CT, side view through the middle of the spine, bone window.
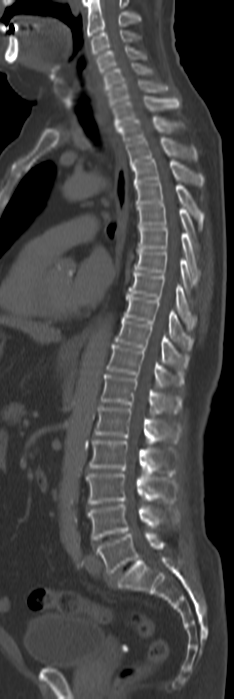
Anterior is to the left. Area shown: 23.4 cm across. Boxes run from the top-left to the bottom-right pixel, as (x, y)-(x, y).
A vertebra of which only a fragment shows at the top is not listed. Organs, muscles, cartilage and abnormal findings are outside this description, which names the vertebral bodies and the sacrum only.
Vertebral levels from the top down:
C2: (87, 0)-(104, 35) (only partly shown)
C3: (92, 34)-(108, 51)
C4: (98, 52)-(113, 69)
C5: (103, 70)-(122, 86)
C6: (107, 87)-(127, 102)
C7: (114, 104)-(133, 120)
T1: (119, 122)-(141, 140)
T2: (128, 141)-(149, 162)
T3: (134, 162)-(157, 181)
T4: (136, 183)-(162, 203)
T5: (139, 205)-(164, 224)
T6: (139, 228)-(168, 248)
T7: (138, 252)-(166, 272)
T8: (133, 276)-(163, 296)
T9: (126, 297)-(158, 321)
T10: (119, 321)-(151, 347)
T11: (109, 347)-(143, 373)
T12: (102, 376)-(135, 403)
L1: (97, 408)-(130, 434)
L2: (92, 441)-(127, 467)
L3: (89, 474)-(124, 503)
L4: (90, 506)-(127, 536)
L5: (99, 535)-(135, 571)
Sacrum and coccyx: (117, 558)-(208, 689)